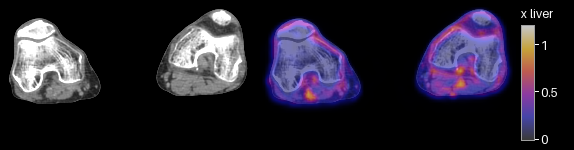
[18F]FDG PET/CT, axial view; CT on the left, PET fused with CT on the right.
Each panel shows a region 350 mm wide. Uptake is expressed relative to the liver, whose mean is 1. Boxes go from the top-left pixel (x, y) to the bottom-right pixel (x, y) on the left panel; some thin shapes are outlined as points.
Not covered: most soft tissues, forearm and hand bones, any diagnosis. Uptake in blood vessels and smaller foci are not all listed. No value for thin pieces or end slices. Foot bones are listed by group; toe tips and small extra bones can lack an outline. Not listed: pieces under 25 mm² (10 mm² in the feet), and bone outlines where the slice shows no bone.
At or near the knees.
The left femur is at (170, 28) to (241, 81), about 0.2 x liver. Right femur, (13, 36) to (81, 92), about 0.2 x liver. Left kneecap (211, 11) to (231, 25): about 0.2 x liver. The right kneecap is at (18, 20) to (54, 38), about 0.2 x liver.